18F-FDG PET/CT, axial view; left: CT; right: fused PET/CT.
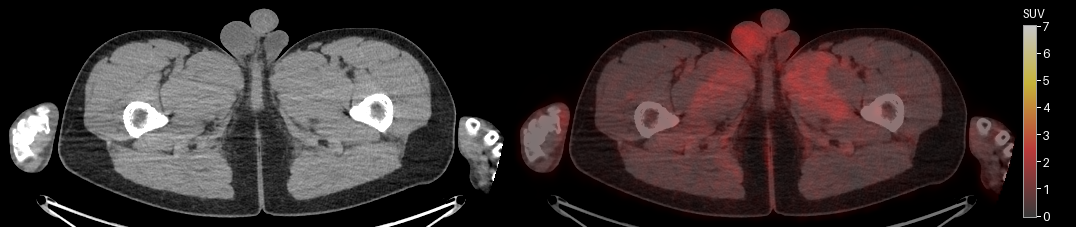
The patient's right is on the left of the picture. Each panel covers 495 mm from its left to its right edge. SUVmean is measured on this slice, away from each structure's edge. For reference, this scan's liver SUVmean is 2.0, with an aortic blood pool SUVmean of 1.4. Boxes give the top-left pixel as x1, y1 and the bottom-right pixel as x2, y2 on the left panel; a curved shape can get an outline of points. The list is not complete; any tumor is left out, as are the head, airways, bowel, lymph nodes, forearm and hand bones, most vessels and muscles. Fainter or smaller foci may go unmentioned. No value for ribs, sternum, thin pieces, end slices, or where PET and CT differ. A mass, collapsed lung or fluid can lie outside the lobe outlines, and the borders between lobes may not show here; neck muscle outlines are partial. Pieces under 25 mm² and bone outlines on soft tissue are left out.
Upper thighs.
[{"structure": "left gluteus maximus", "location": "x1=291 y1=142 x2=400 y2=197", "uptake": "SUVmean about 0.5"}, {"structure": "right gluteus maximus", "location": "x1=112 y1=149 x2=229 y2=196", "uptake": "SUVmean about 0.6"}, {"structure": "left femur", "location": "x1=350 y1=93 x2=392 y2=131", "uptake": "SUVmean about 0.7"}, {"structure": "right femur", "location": "x1=123 y1=101 x2=167 y2=137", "uptake": "SUVmean about 0.6"}]